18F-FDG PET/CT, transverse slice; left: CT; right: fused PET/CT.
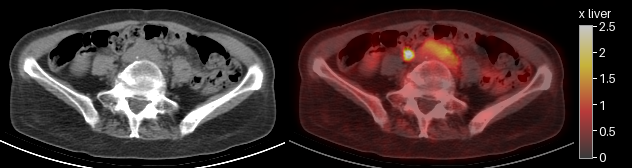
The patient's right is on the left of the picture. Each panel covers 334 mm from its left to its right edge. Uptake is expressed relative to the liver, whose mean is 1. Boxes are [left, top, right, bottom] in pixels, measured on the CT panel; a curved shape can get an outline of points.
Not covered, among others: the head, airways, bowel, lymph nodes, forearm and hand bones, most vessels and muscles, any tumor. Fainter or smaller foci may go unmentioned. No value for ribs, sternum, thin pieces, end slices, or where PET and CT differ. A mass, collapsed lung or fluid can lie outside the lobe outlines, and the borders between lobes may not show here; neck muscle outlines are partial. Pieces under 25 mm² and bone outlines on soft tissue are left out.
Lower abdomen, at the iliac crests.
Anatomy and uptake:
- Right kidney: [71, 62, 85, 74]
- Left common iliac artery: [147, 46, 167, 65]
- Right common iliac artery: [135, 41, 145, 51]
- Left common iliac vein: [137, 51, 164, 68]
- Right common iliac vein: [121, 50, 134, 62]
- Left deep back muscles: [140, 122, 176, 140]; mean uptake 0.3 times the liver's
- Right deep back muscles: [100, 114, 128, 137]; mean uptake 0.4 times the liver's
- Left gluteus medius: outline 244,92 247,92 248,95 239,105 207,120 213,111
- Right gluteus medius: outline 40,82 44,82 58,90 76,107 70,106 49,92
- Left psoas: [172, 59, 191, 83]; mean uptake 0.3 times the liver's
- Left iliacus: [202, 94, 219, 103]
- Right psoas: [91, 55, 114, 75]; mean uptake 0.3 times the liver's
- Left ilium: outline 253,66 262,74 257,89 242,92 217,106 193,130 182,133 180,125 191,112 235,89; mean uptake 0.5 times the liver's
- Right ilium: outline 27,58 32,58 58,83 87,97 97,114 96,122 89,124 79,107 64,93 25,71 23,66; mean uptake 0.6 times the liver's
- Vertebrae (parts of two levels): [120, 61, 163, 85] and outline 120,83 136,93 153,90 162,92 177,107 168,112 142,117 134,130 130,118 121,108 104,105 97,99 99,93 111,90; mean uptake 0.6 times the liver's
Further areas of uptake in the abdomen or pelvis: [116, 50, 123, 58]; peak above 2.5 times the liver's mean, the top of the scale.